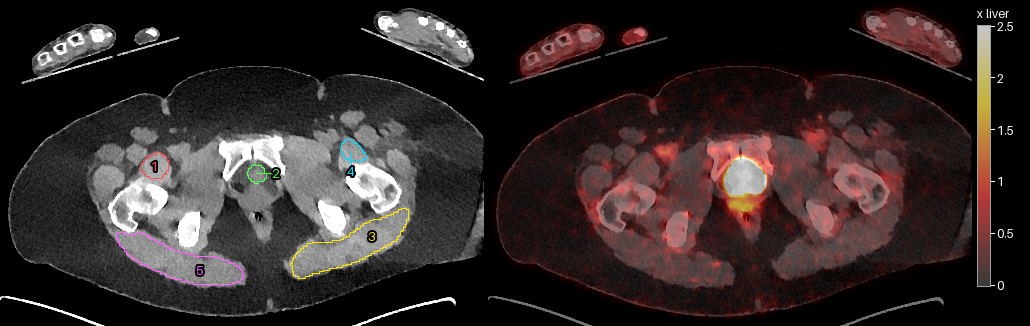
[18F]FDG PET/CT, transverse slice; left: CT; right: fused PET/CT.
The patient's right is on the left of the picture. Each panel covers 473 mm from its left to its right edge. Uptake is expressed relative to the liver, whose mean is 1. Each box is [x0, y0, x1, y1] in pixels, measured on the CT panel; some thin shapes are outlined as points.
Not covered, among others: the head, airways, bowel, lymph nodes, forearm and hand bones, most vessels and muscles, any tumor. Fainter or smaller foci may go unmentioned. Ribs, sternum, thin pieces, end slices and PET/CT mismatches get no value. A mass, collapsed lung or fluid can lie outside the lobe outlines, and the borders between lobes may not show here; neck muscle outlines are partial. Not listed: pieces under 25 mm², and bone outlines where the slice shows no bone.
Pelvic level.
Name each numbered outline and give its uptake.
1: right iliopsoas, mean uptake 0.3 times the liver's
2: urinary bladder
3: left gluteus maximus, mean uptake 0.2 times the liver's
4: left iliopsoas, mean uptake 0.3 times the liver's
5: right gluteus maximus, mean uptake 0.2 times the liver's
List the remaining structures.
Right femoral artery: [169, 146, 177, 153]
Right femoral vein: [178, 146, 186, 154]
Left pubic bone: [253, 136, 286, 175]; mean uptake 0.6 times the liver's
Left ischium: [317, 201, 346, 235]; mean uptake 0.4 times the liver's
Right pubic bone: [219, 141, 250, 181]; mean uptake 0.8 times the liver's
Right ischium: [178, 213, 200, 247]; mean uptake 0.4 times the liver's
Left femur: [347, 164, 402, 212]; mean uptake 0.3 times the liver's
Right femur: [108, 182, 167, 232]; mean uptake 0.3 times the liver's